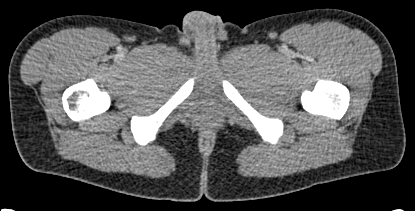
CT, axial slice, soft-tissue window.
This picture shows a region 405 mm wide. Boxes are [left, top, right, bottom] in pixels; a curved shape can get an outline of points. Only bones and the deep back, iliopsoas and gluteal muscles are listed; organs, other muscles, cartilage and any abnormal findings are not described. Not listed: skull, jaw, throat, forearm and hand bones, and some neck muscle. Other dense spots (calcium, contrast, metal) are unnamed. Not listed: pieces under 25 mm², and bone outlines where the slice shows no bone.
The slice passes through the pelvis.
| Structure | Location |
|---|---|
| left ischiopubic ramus and ischium | outline 222,80 230,83 257,113 268,119 281,120 281,135 275,143 263,138 237,109 223,90 |
| right ischiopubic ramus and ischium | outline 189,79 193,84 188,95 162,120 155,138 140,144 132,133 132,117 155,114 |
| left femur | [302, 80, 349, 119] |
| right femur | [62, 79, 109, 120] |
| left gluteus maximus | [240, 130, 350, 176] |
| right gluteus maximus | [55, 130, 173, 175] |